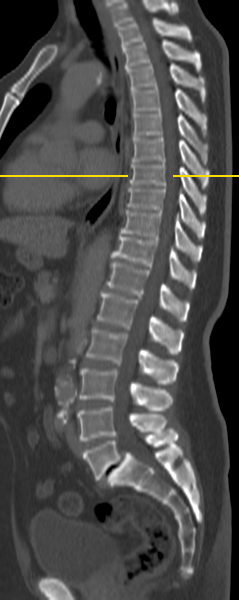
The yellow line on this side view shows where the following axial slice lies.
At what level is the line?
Level: T8.
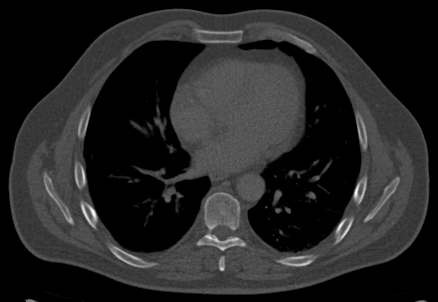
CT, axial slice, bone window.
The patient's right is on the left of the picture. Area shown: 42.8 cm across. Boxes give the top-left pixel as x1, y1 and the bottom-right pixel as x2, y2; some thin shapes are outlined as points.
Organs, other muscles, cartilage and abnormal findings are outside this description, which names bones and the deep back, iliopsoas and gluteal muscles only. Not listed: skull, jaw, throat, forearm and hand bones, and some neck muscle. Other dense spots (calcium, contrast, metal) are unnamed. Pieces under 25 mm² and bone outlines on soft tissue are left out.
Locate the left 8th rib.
At x1=275 y1=256 x2=313 y2=265.
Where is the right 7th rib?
At x1=82 y1=202 x2=97 y2=228.
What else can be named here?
Left 7th rib: x1=334 y1=217 x2=351 y2=244
Right deep back muscles: x1=174 y1=248 x2=216 y2=272
Part of T7: x1=218 y1=256 x2=223 y2=270
Left 5th rib: x1=356 y1=112 x2=367 y2=150
Right scapula: outline 45,174 50,178 58,197 67,207 72,223 65,218 57,203 48,193 44,183
Left 4th rib: x1=308 y1=47 x2=315 y2=53
Right 8th rib: outline 111,245 145,262 158,264 148,267 129,264 112,252
T8 vertebra: x1=204 y1=193 x2=239 y2=230 and x1=195 y1=234 x2=246 y2=250
Left scapula: outline 397,177 398,183 394,191 377,212 370,219 365,220 382,196 385,188
Left deep back muscles: x1=228 y1=249 x2=267 y2=273
Right 6th rib: x1=75 y1=163 x2=85 y2=190
Right 5th rib: x1=78 y1=106 x2=90 y2=139
Left 6th rib: x1=354 y1=177 x2=365 y2=205
Sternum: x1=195 y1=29 x2=242 y2=42